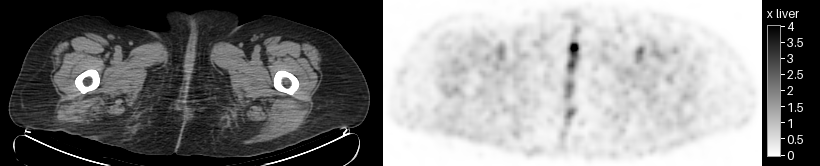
FDG PET/CT, axial view; left: CT; right: PET, darker meaning more uptake.
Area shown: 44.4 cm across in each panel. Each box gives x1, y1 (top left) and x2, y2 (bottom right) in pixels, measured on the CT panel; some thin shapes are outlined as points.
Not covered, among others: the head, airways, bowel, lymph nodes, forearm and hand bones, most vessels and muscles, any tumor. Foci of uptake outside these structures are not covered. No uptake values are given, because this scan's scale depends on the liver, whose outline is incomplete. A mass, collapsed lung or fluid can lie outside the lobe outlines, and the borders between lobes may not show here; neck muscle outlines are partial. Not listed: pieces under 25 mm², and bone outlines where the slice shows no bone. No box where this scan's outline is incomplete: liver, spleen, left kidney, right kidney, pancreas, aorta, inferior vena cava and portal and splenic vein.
Level of the upper thighs, below the pelvic bones.
Anatomy:
- Left gluteus maximus: x1=260 y1=101 x2=305 y2=137
- Right gluteus maximus: x1=64 y1=102 x2=98 y2=119
- Left femur: x1=274 y1=71 x2=298 y2=94
- Right femur: x1=75 y1=69 x2=99 y2=93